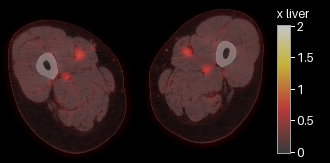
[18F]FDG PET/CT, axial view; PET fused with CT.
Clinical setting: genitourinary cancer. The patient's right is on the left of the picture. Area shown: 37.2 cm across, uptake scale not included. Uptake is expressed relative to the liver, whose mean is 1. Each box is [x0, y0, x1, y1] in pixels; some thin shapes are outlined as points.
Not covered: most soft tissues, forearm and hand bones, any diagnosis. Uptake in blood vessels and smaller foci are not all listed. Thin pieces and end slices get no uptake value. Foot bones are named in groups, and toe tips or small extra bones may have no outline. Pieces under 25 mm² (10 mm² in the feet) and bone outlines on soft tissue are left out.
Thighs.
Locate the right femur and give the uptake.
At [36, 52, 57, 78]; mean uptake 0.1 times the liver's.
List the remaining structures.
Left femur: [216, 40, 236, 67]; mean uptake 0.1 times the liver's